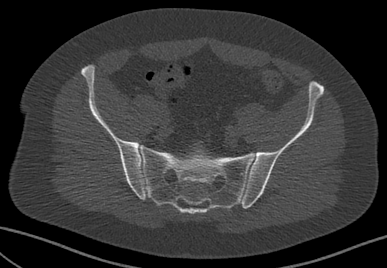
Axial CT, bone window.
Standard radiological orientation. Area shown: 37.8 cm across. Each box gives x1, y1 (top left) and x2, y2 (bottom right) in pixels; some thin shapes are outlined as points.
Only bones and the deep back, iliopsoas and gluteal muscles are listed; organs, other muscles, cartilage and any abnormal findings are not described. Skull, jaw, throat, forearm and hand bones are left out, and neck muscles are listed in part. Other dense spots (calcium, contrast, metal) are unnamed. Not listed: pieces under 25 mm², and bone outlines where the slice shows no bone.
Pelvis.
Structures:
- Left ilium: outline 311,81 321,84 324,92 314,107 310,126 277,156 262,194 251,206 242,208 240,199 245,194 245,184 254,161 252,155 276,149 299,131 308,114
- Right ilium: outline 89,64 94,66 94,97 100,114 121,136 141,146 141,169 147,187 144,198 132,191 121,165 117,144 89,109 88,84 81,75 81,69
- Sacrum: x1=140 y1=142 x2=253 y2=214
- Left deep back muscles: x1=209 y1=212 x2=222 y2=218
- Right deep back muscles: x1=158 y1=206 x2=182 y2=218
- Left gluteus maximus: x1=240 y1=169 x2=339 y2=228
- Right gluteus maximus: x1=54 y1=147 x2=150 y2=223
- Left gluteus medius: x1=272 y1=99 x2=342 y2=185
- Right gluteus medius: x1=52 y1=87 x2=120 y2=172
- Right gluteus minimus: x1=77 y1=81 x2=93 y2=121
- Left iliopsoas: x1=235 y1=87 x2=307 y2=148
- Right iliopsoas: x1=95 y1=78 x2=159 y2=138